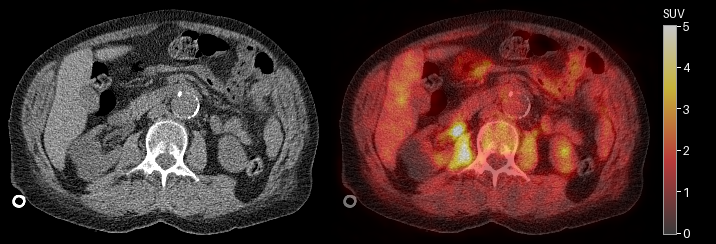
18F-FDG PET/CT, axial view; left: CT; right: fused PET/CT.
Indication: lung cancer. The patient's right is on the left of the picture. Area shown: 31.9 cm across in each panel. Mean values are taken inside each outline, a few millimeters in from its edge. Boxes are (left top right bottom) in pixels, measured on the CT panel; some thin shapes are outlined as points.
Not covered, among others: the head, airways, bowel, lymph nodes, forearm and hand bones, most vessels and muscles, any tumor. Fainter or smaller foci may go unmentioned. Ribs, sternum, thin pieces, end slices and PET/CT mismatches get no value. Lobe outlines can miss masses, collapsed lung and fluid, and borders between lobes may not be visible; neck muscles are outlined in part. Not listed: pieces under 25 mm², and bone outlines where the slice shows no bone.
The slice passes through the abdomen.
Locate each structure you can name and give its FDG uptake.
Gallbladder, (80 86 98 111), SUVmean 1.5, below the liver. Left kidney (219 135 246 171): SUVmean 2.5, above the liver. Right kidney at (74 126 118 177). The liver is at (43 49 93 169) and (96 46 130 60), SUVmean 2.0. Pancreas: (130 95 152 109). Aorta, (171 90 198 119), SUVmean 1.6, below the liver. Inferior vena cava: (148 104 165 117). Left deep back muscles, (168 180 232 216), SUVmean 1.2. Right deep back muscles (90 177 159 212): SUVmean 1.1. Left psoas, (188 132 205 168), SUVmean 2.8. Right psoas, (119 133 139 165), no mean, as the focus overlaps it. The vertebra is at (134 121 196 185), SUVmean 2.5.
A focus of increased uptake lies over the right psoas, at (126 140 138 162); peak above SUV 5, the top of the scale.
Further areas of uptake in the abdomen or pelvis: (120 125 131 136); peak above SUV 5, the top of the scale.